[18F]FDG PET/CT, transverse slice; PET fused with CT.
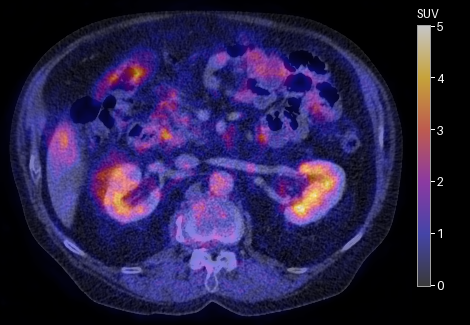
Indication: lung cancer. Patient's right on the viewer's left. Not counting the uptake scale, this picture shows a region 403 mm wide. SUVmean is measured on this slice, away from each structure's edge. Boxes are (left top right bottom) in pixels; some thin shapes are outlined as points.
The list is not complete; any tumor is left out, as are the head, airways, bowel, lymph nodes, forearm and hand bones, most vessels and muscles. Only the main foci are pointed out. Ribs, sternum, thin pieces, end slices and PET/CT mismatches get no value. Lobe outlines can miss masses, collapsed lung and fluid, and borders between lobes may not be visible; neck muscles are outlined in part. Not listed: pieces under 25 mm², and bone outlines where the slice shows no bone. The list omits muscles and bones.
Abdominal level.
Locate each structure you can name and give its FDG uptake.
On this slice:
- Left kidney: (284 160 344 225); mean SUV 2.8
- Right kidney: (104 163 158 222); mean SUV 2.5
- Liver: (47 123 84 226); mean SUV 1.3
- Pancreas: (164 109 201 143); mean SUV 1.4
- Aorta: (208 171 232 194); mean SUV 2.1
- IVC: (175 154 198 168); mean SUV 1.2
On PET there is increased uptake at (295 203 306 212), (311 192 316 197) and (325 180 329 187), in or next to the left kidney (highest among them: SUV up to 4.7 here).